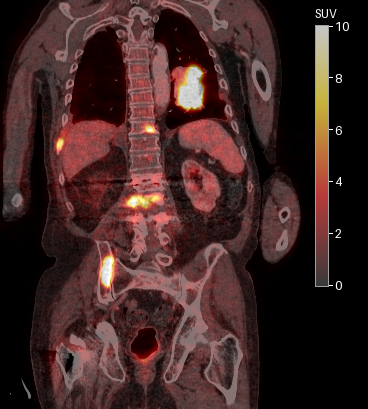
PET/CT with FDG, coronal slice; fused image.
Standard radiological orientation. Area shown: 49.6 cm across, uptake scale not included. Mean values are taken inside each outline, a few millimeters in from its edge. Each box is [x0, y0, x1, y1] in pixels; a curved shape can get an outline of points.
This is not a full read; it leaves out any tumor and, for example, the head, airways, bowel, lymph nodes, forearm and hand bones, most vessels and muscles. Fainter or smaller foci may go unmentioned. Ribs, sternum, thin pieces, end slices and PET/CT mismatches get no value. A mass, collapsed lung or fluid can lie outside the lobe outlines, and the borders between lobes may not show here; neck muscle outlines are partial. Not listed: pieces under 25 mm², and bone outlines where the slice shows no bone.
The plane lies in the back part of the trunk.
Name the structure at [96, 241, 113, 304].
Right iliac bone, mean SUV 1.5 away from the focus.
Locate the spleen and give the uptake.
At [178, 119, 243, 172]; mean SUV 2.4.
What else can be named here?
Right femur: [56, 334, 85, 389]; mean SUV 0.8
Left paraspinal muscles: [140, 0, 151, 7]
Left humerus: [251, 59, 270, 100]; mean SUV 0.4
Lower lobe of the right lung: [70, 33, 125, 125]; mean SUV 0.7
Right paraspinal muscles: [115, 0, 130, 15] and [115, 235, 126, 244]; mean SUV 1.1
Left gluteus minimus: [200, 286, 219, 330]; mean SUV 1.4
Left iliacus muscle: [186, 260, 205, 276]
Left ribs: outline 162,1 167,1 180,6 189,15 186,15 174,8 162,5 and [153, 14, 157, 21] and [148, 27, 153, 36] and [199, 31, 206, 40] and [208, 49, 214, 57] and [214, 64, 221, 73] and [219, 79, 226, 88] and [225, 104, 231, 115] and [231, 121, 237, 132] and [240, 146, 245, 157] and [247, 181, 251, 190]
Right gluteus medius: [79, 245, 97, 312]; mean SUV 1.1
Aorta: [151, 46, 169, 107]; mean SUV 1.6
Right humerus: [12, 193, 20, 206]
Right scapula: outline 62,2 64,3 67,3 68,4 68,7 69,8 69,12 73,18 82,18 85,16 87,16 89,14 94,13 98,10 99,7 102,4 104,3 106,3 106,5 105,7 104,7 102,9 102,10 99,10 97,12 95,13 93,13 91,15 87,17 85,17 84,18 80,18 79,20 77,20 72,26 72,27 70,29 67,35 67,47 66,48 66,58 64,60 64,61 62,61 56,58 56,52 57,50 63,50 65,48 65,45 66,44 66,33 67,32 67,29 71,23 71,21 70,19 68,17 67,17 67,16 65,15 60,10 59,8 59,4; mean SUV 0.9
Right pelvic bone: [96, 321, 123, 381]; mean SUV 1.1
Liver: [63, 121, 114, 178]; mean SUV 2.3
Lower lobe of the left lung: outline 204,77 213,85 211,86 210,98 217,104 221,101 224,103 221,110 225,118 205,115 204,117 184,121 174,127 168,127 166,119 174,105 183,110 180,110 179,114 194,111 193,115 186,113 191,118 197,118 197,111 201,111 206,107 204,103 207,101 204,97 206,92 206,84 203,82 and [171, 83, 172, 94] and [169, 66, 173, 69]
Portal or splenic vein: [208, 159, 212, 163]
Left gluteus medius: [211, 256, 241, 329]; mean SUV 1.1
Left scapula: outline 183,0 218,0 213,9 214,17 224,19 227,22 226,26 214,30 211,14 206,8 190,0; mean SUV 0.8
Sacrum: [110, 258, 179, 299]; mean SUV 1.4
Vertebrae (parts of 17 levels): [131, 0, 138, 3] and [151, 0, 158, 6] and [129, 6, 146, 17] and [115, 14, 132, 27] and [140, 16, 151, 23] and [127, 27, 149, 45] and [124, 46, 148, 60] and [128, 61, 148, 75] and [128, 76, 151, 90] and [129, 89, 153, 103] and [129, 104, 153, 118] and [129, 121, 158, 133] and [129, 136, 158, 150] and [129, 153, 160, 170] and [131, 172, 163, 191] and [146, 193, 163, 204] and [126, 196, 141, 206] and [135, 213, 141, 216] and [152, 213, 167, 225] and [134, 218, 145, 230] and [132, 228, 146, 247] and [157, 228, 169, 244] and [117, 245, 141, 260] and [155, 253, 170, 265] and [141, 261, 159, 269]; mean SUV 1.8 outside the foci
Left kidney: [181, 158, 219, 210]; mean SUV 2.2
Left iliac bone, acetabulum and ischium: outline 211,243 219,243 225,251 223,250 217,258 200,291 198,308 206,328 187,353 177,379 166,382 164,380 164,372 171,358 173,336 178,330 185,311 184,307 178,302 181,277 183,275 187,280 195,281 206,272 204,249; mean SUV 1.0
Upper lobe of the right lung: [101, 28, 114, 36]
Upper lobe of the left lung: [154, 10, 214, 80]; mean SUV 0.6
Right gluteus maximus: [51, 275, 79, 338]; mean SUV 0.9
Left psoas muscle: outline 167,190 172,198 172,203 174,204 175,208 175,216 177,217 180,226 178,231 171,222 175,215 171,212
Left femur: [197, 333, 241, 405]; mean SUV 0.7
Right ribs: outline 110,17 114,19 114,22 96,27 94,31 84,39 84,34 87,28 and [116, 30, 123, 36] and [122, 43, 127, 52] and [74, 49, 82, 58] and [70, 64, 76, 72] and [66, 79, 73, 87] and [65, 94, 70, 104] and [62, 114, 67, 124] and [57, 140, 62, 153] and [59, 174, 63, 183] and [67, 202, 72, 210]
Increased uptake in the left lung field, in or next to the lower lobe of the left lung covers [172, 63, 205, 111] (peak above the display maximum of SUV 10). Focal uptake in the right iliac bone, at [99, 254, 114, 287]: peak above the display maximum of SUV 10. Increased uptake at the edge of the spine covers [124, 194, 160, 209] (peak above the display maximum of SUV 10). A focus of increased uptake lies in the spine, at [143, 123, 154, 132]; peak above the display maximum of SUV 10. There is a focus of increased uptake at the edge of a right rib (SUV up to 7.9 here), at [56, 134, 65, 149].
There is increased uptake outside the named organs at [140, 358, 146, 361] (SUV up to 4.9 here).